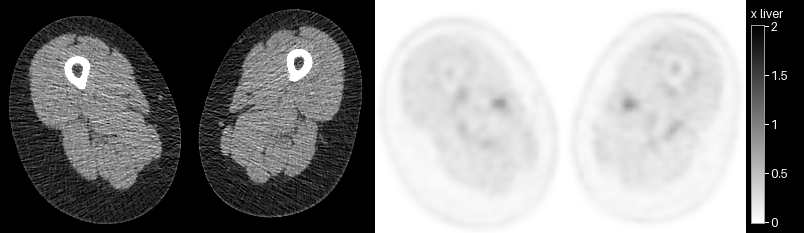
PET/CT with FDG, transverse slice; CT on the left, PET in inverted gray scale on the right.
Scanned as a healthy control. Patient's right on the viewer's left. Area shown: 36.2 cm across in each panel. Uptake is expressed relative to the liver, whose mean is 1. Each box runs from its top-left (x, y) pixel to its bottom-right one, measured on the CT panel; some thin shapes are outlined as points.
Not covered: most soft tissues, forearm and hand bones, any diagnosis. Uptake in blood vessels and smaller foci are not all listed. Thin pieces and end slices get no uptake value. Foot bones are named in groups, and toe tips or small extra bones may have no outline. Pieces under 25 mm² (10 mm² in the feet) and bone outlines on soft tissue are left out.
Thighs.
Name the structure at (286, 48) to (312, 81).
Left femur, mean uptake 0.3 times the liver's.
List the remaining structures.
Right femur: (64, 56) to (89, 89); mean uptake 0.2 times the liver's